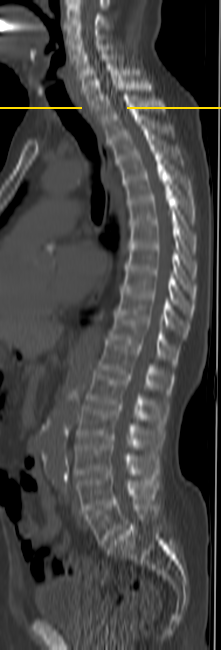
The yellow line on this side view shows where the following axial slice lies.
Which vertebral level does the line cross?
The slice is at T1.
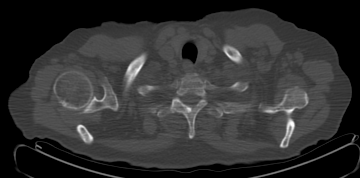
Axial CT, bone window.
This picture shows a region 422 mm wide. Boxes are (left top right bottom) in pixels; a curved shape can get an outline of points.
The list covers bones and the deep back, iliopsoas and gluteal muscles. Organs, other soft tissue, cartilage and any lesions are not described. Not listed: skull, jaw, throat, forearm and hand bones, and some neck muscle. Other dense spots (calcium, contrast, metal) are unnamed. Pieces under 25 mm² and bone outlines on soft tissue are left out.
Labeled structures:
T1 vertebra: (176 78 205 96) and outline 201,100 204,100 206,104 195,115 193,136 189,137 189,124 182,112 182,107 184,105 194,107
Part of T2: (157 99 183 117) and (208 107 221 116)
Left 1st rib: (229 80 248 91)
Left 2nd rib: (216 102 251 113)
Right 1st rib: (136 85 154 95)
Right 2nd rib: (150 105 160 112)
Left clavicle: (223 45 242 63)
Right clavicle: (126 55 144 87)
Right humerus: (54 70 93 111)
Left scapula: outline 295,86 306,92 308,101 292,112 294,130 288,144 281,147 286,116 282,112 265,111 259,105 274,106 281,101 288,89
Right scapula: (78 85 118 113) and (76 124 92 143)
Left deep back muscles: (196 111 219 135)
Right deep back muscles: (161 113 184 133)